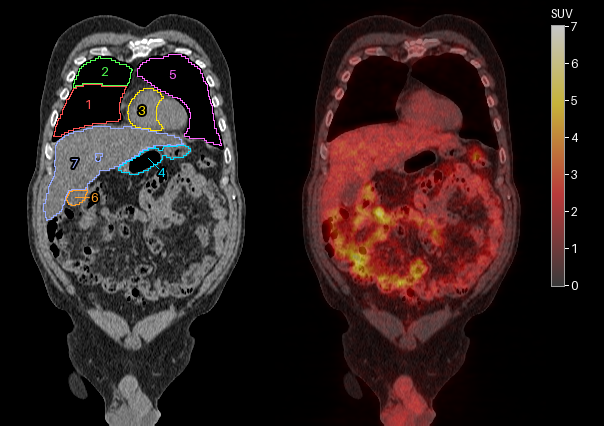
FDG PET/CT, coronal view; CT on the left, PET fused with CT on the right.
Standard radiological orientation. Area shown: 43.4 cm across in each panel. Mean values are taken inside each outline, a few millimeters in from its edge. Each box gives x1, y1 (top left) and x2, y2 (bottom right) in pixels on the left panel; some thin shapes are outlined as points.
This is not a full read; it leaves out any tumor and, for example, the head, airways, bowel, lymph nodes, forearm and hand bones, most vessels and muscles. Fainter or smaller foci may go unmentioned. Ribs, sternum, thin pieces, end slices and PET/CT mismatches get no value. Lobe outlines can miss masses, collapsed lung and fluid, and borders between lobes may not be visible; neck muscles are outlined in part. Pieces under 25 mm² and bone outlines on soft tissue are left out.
The plane lies in the front part of the trunk.
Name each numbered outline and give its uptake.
1: right middle lobe, SUVmean about 0.2, well below the liver
2: right upper lobe, SUVmean about 0.3, well below the liver
3: right ventricle, SUVmean about 1.5, below the liver
4: stomach, SUVmean about 0.6, well below the liver
5: left upper lobe, SUVmean about 0.2, well below the liver
6: gallbladder, SUVmean about 1.5, below the liver
7: liver, SUVmean about 2.3
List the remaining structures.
Right lower lobe: x1=52 y1=137 x2=59 y2=140
Myocardium: x1=157 y1=98 x2=189 y2=130; SUVmean about 1.2, below the liver
Left ventricle: x1=165 y1=103 x2=184 y2=125; SUVmean about 1.1, below the liver
Portal and splenic vein: x1=96 y1=154 x2=101 y2=157
Sternum: x1=131 y1=39 x2=150 y2=57
Right ribs: x1=90 y1=49 x2=95 y2=52 and x1=74 y1=58 x2=85 y2=65 and x1=67 y1=71 x2=73 y2=82 and x1=60 y1=90 x2=68 y2=98 and x1=51 y1=111 x2=57 y2=127 and x1=46 y1=145 x2=48 y2=149
Left ribs: x1=185 y1=49 x2=189 y2=53 and x1=195 y1=60 x2=204 y2=68 and x1=206 y1=75 x2=213 y2=85 and x1=212 y1=98 x2=218 y2=106 and x1=219 y1=120 x2=224 y2=130 and x1=224 y1=148 x2=230 y2=162
There is increased uptake outside the named organs at x1=65 y1=250 x2=92 y2=275, x1=98 y1=208 x2=114 y2=222, x1=137 y1=266 x2=144 y2=279, x1=121 y1=278 x2=130 y2=286, x1=103 y1=276 x2=109 y2=279 and x1=142 y1=261 x2=145 y2=264 (highest among them: peak SUV 5.9 in this picture).